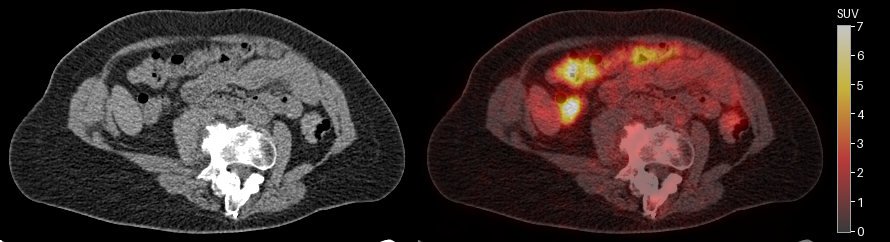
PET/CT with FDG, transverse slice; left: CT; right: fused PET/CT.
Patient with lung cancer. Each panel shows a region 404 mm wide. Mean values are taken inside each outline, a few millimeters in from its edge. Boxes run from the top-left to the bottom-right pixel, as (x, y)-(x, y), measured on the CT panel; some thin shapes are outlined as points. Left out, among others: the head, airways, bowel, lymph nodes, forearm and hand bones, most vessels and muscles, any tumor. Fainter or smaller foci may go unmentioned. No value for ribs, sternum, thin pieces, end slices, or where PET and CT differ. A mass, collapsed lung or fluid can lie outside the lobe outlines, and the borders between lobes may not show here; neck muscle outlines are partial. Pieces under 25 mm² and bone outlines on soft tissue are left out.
Abdominal level.
The liver is at (111, 85)-(142, 135), SUVmean about 1.9. Aorta, (245, 108)-(267, 123), SUVmean about 1.4. Left deep back muscles, (245, 184)-(299, 215), SUVmean about 0.6. The right deep back muscles are at (160, 172)-(219, 209), SUVmean about 0.7. Left psoas, (274, 125)-(289, 175), SUVmean about 0.8. Right psoas, (173, 108)-(202, 157), SUVmean about 0.8. The vertebrae (parts of two levels) are at (199, 125)-(260, 194) and (242, 138)-(276, 169) and (220, 175)-(262, 215) and (247, 175)-(258, 181), SUVmean about 1.2.
Further areas of uptake in the abdomen or pelvis: (140, 58)-(179, 84), (141, 97)-(162, 121) and (215, 47)-(239, 64); highest among them: peak over SUV 7, where the scale ends.